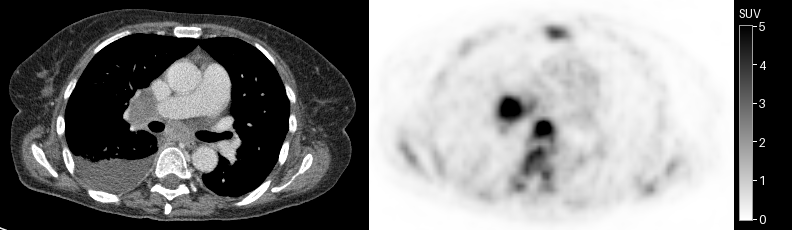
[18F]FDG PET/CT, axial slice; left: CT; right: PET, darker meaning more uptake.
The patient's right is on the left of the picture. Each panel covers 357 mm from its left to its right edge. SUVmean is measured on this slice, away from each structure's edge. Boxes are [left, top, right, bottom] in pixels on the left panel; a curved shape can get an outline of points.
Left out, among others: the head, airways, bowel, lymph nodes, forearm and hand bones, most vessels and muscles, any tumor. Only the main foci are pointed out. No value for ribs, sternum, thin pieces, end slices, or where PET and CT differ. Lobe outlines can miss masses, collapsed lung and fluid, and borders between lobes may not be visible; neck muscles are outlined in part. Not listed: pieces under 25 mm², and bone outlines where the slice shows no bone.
The slice passes through the chest.
The left lower lobe is at [203, 155, 267, 195], SUVmean 0.6. Right lower lobe [65, 126, 156, 158]: SUVmean 0.6. The left upper lobe is at [200, 38, 288, 174], SUVmean 0.3. Right upper lobe [65, 33, 198, 128]: SUVmean 0.5. The aorta is at [166, 61, 198, 92] and [192, 146, 218, 172], SUVmean 1.0. Pulmonary artery [157, 63, 228, 117]: SUVmean 1.1. The left deep back muscles are at [174, 196, 211, 211], SUVmean 0.7. Right deep back muscles, [131, 193, 164, 208], SUVmean 0.8. The left scapula is at [272, 155, 312, 191]. The right scapula is at [32, 145, 56, 175]. Sternum: [174, 27, 198, 37]. Vertebrae (parts of two levels) [155, 148, 188, 179] and [150, 184, 188, 199] and [164, 203, 169, 213]: SUVmean 3.2. Right ribs: [95, 32, 128, 51] and [65, 79, 74, 97] and [57, 116, 64, 132] and [63, 147, 71, 172] and [89, 190, 116, 202]. Left ribs at [255, 44, 273, 62] and [286, 86, 295, 100] and [289, 115, 296, 131] and [280, 143, 288, 163] and [239, 181, 270, 205].
There is a focus of increased uptake in the chest, near the midline, next to the pulmonary artery (peak above SUV 5, the top of the scale), at [166, 121, 182, 136]. Focal uptake in the chest, right of the midline, at [131, 98, 152, 117]: peak above SUV 5, the top of the scale.